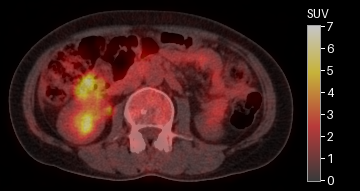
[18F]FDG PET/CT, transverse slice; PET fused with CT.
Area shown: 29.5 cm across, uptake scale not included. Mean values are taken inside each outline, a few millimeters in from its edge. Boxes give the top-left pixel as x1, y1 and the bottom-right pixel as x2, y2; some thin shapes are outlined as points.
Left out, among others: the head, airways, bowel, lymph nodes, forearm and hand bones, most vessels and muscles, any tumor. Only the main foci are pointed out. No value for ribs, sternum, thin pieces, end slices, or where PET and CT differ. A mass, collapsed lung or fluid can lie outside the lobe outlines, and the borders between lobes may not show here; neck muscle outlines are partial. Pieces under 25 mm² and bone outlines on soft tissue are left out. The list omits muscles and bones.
The slice passes through the abdomen.
Outlined structures:
Left kidney: x1=196 y1=115 x2=222 y2=138
Right kidney: x1=57 y1=95 x2=107 y2=143; SUVmean 3.1
Liver: x1=39 y1=79 x2=44 y2=98
Stomach: x1=159 y1=33 x2=196 y2=49; SUVmean 0.8
Aorta: x1=145 y1=72 x2=162 y2=84
Inferior vena cava: x1=120 y1=79 x2=139 y2=92
Increased uptake in or close to the right kidney lies at x1=76 y1=74 x2=99 y2=98 and x1=77 y1=112 x2=94 y2=133; highest among them: peak SUV 6.3 in this picture.